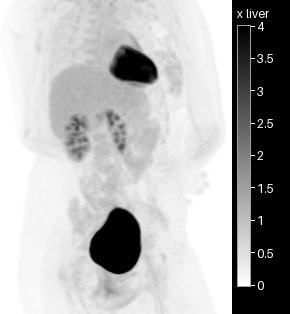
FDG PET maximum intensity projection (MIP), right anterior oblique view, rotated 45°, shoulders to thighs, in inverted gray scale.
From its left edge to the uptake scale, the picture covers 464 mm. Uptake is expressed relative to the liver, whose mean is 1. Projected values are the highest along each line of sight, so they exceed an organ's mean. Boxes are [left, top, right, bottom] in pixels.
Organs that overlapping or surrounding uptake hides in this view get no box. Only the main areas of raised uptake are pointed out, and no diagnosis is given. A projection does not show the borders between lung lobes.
Visible uptake, head to foot:
- Heart: [94, 36, 159, 89]; peak above 4 times the liver's mean, the top of the scale
- Liver: [48, 64, 151, 148]; projected value about 1.1 x the liver's mean
- Left kidney: [102, 106, 132, 161]; peak uptake 2.8 times the liver's mean
- Right kidney: [59, 110, 94, 165]; peak uptake 3.0 times the liver's mean
- Urinary bladder: [88, 233, 142, 275]; peak above 4 times the liver's mean, the top of the scale
Further areas of uptake project over the abdomen or pelvis at [90, 206, 142, 245]; peak above 4 times the liver's mean, the top of the scale.